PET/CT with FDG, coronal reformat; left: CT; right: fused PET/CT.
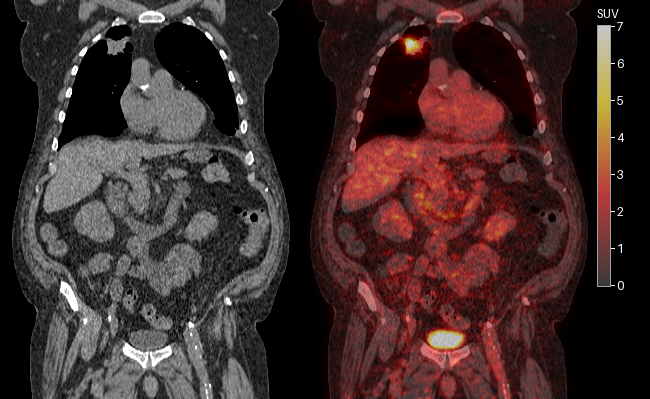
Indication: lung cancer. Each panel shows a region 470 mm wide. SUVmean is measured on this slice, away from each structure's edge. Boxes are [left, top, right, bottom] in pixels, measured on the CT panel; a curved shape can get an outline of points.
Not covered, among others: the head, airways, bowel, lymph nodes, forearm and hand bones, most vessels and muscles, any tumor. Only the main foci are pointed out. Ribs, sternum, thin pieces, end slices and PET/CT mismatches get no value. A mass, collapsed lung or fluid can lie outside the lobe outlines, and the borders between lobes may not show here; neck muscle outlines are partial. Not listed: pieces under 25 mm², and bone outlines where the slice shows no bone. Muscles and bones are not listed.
The plane lies in the middle of the trunk.
Urinary bladder [130, 330, 166, 349]: peak above SUV 7, the top of the scale. The left kidney is at [185, 212, 216, 239], SUVmean 2.3. Right kidney, [74, 200, 113, 241], SUVmean 1.8. The liver is at outline 93,137 105,142 132,140 133,142 144,142 145,144 189,144 189,147 177,153 161,154 153,158 141,156 139,164 135,168 125,164 122,166 101,166 102,179 90,194 67,207 46,213 42,205 43,197 46,185 56,175 60,150 70,144 76,146, SUVmean 2.3. Right lower lobe [58, 114, 121, 147]: SUVmean 0.2. Right middle lobe [68, 75, 126, 126]: SUVmean 0.4. Left upper lobe [155, 24, 237, 134]: SUVmean 0.3. Right upper lobe, [76, 41, 132, 81] and [107, 26, 130, 36], SUVmean 0.4. The pancreas is at [128, 182, 149, 211] and [164, 167, 186, 177], SUVmean 1.9. The stomach is at [183, 144, 210, 162], SUVmean 1.5. Myocardium, [159, 90, 207, 139], SUVmean 1.8. The right atrium is at [117, 82, 151, 134], SUVmean 1.9. Left ventricle [169, 96, 201, 134]: SUVmean 2.2. The right ventricle is at outline 156,82 172,84 173,88 171,91 164,93 158,101 158,128 152,126 149,112 145,106 145,99 153,99 159,95, SUVmean 2.1. The aorta is at [131, 58, 151, 95], SUVmean 1.5. The left external iliac or femoral artery is at [188, 322, 202, 355], SUVmean 1.5. Right iliac artery at [107, 303, 115, 321]. Left external iliac or femoral vein [183, 330, 196, 359]: SUVmean 2.1. The right external iliac or femoral vein is at [110, 317, 118, 336], SUVmean 1.9. Portal and splenic vein, [101, 167, 148, 181] and [161, 174, 166, 179], SUVmean 2.0. Pulmonary artery, [153, 69, 171, 83], SUVmean 1.7.
There is a focus of increased uptake in the right lung field, in or next to the right upper lobe (peak above SUV 7, the top of the scale), at [105, 37, 122, 53].